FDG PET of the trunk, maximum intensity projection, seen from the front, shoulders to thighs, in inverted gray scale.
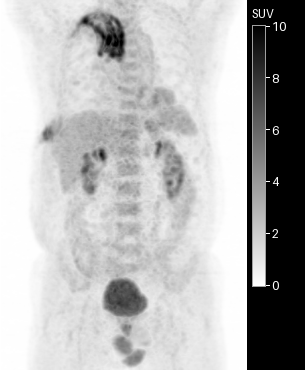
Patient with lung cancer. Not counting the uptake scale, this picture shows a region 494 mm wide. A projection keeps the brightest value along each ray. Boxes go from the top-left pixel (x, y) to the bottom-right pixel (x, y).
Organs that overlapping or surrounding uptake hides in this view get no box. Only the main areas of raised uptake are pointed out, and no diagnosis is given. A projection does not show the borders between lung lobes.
Organs that stand out:
- Spleen: (149, 104) to (199, 138); projected value about SUV 2.7
- Liver: (53, 108) to (153, 199); projected value about SUV 2.9
- Left kidney: (150, 132) to (190, 207); peak SUV 7.0 in this picture
- Right kidney: (73, 140) to (110, 201); peak SUV 9.3 in this picture
- Urinary bladder: (101, 278) to (147, 319); peak SUV 8.1 in this picture
Increased uptake in the chest, right of the midline covers (70, 9) to (127, 70) (peak above SUV 10, the top of the scale). There is a focus of increased uptake in the region below the hip bones, left of the midline (peak SUV 5.4 in this picture), at (126, 350) to (142, 366). A focus of increased uptake lies over the spine, at (120, 129) to (132, 137); peak SUV 4.9 in this picture.
Further increased uptake at (114, 336) to (130, 354), (41, 125) to (54, 141) and (121, 323) to (131, 336) (highest among them: peak SUV 6.1 in this picture) lies outside the named organs, though on this projection it may overlap them.